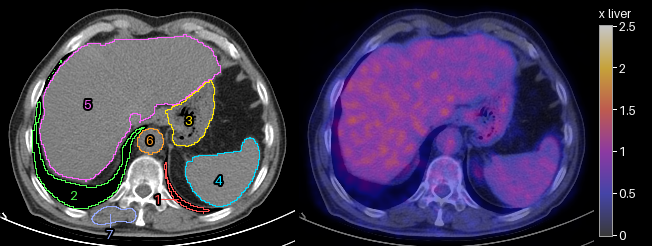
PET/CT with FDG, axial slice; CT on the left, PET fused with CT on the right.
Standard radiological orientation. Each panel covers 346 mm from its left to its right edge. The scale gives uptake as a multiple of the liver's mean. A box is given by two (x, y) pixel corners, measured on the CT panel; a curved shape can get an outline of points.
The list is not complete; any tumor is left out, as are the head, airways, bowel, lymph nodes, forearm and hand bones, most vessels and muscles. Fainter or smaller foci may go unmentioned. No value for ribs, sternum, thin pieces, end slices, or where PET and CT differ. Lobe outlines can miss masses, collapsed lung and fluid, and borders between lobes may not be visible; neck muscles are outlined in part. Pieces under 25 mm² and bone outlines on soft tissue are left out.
Level of the lung bases and upper abdomen.
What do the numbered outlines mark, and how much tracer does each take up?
1: left lower lobe
2: right lower lobe, mean uptake 0.4 times the liver's
3: stomach, mean uptake 0.8 times the liver's
4: spleen, mean uptake 0.8 times the liver's
5: liver, here 1.0 times the whole liver's mean
6: aorta, mean uptake 0.8 times the liver's
7: right deep back muscles, mean uptake 0.3 times the liver's
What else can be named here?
Inferior vena cava: (130, 114)-(139, 124)
Left deep back muscles: (146, 210)-(192, 228); mean uptake 0.4 times the liver's
Vertebrae (parts of two levels): (120, 157)-(165, 210) and (136, 210)-(143, 225); mean uptake 0.7 times the liver's
Right ribs: (31, 82)-(44, 104) and (26, 130)-(31, 151) and (32, 178)-(51, 202) and (110, 184)-(124, 200) and (66, 208)-(85, 216)
Left ribs: (257, 83)-(267, 102) and (265, 125)-(272, 144) and (253, 167)-(266, 190) and (163, 189)-(179, 207) and (203, 209)-(229, 220)